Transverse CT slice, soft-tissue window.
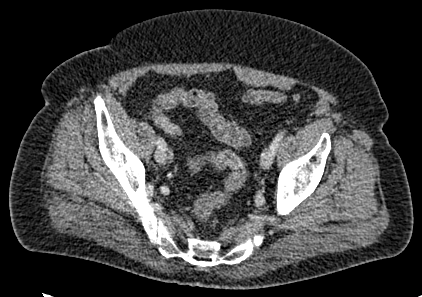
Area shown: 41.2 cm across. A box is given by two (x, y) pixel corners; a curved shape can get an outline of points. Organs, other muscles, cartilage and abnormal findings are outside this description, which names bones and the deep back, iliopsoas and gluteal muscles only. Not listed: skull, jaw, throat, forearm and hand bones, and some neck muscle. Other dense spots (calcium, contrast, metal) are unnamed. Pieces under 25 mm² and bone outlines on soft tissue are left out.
Pelvic level.
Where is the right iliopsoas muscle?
At (106, 98)-(153, 157).
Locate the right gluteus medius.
Outline (71, 112) (78, 115) (78, 147) (82, 162) (124, 202) (124, 207) (62, 190) (49, 181) (48, 169) (57, 129) (63, 117).
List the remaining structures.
Left gluteus minimus: outline (337, 140) (349, 146) (341, 176) (318, 202) (306, 205) (306, 200) (330, 170)
Left gluteus maximus: (243, 222)-(381, 274)
Right gluteus maximus: (45, 192)-(159, 265)
Right iliac bone: outline (97, 95) (104, 103) (113, 130) (122, 144) (139, 158) (144, 168) (145, 193) (156, 222) (152, 236) (143, 225) (142, 215) (103, 159) (94, 105)
Left iliac bone: (277, 134)-(330, 214) and (254, 235)-(261, 244)
Left gluteus medius: (290, 146)-(376, 227)
Left iliopsoas muscle: (277, 117)-(332, 162)
Right gluteus minimus: outline (86, 106) (92, 109) (96, 148) (116, 178) (116, 185) (109, 184) (86, 159) (82, 124) (82, 111)
Sacrum: (156, 222)-(252, 265)